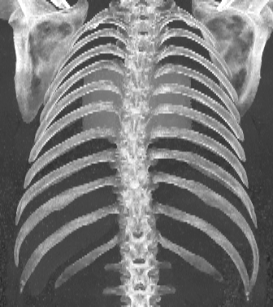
Thick-slab coronal CT projection of the posterior ribs.
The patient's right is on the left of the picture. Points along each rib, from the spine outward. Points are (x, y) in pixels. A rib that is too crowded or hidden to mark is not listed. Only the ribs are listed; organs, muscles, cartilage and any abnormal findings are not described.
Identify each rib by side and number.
Right 1st rib: (113, 12) (93, 26)
Left 1st rib: (171, 9) (192, 25)
Right 2nd rib: (113, 21) (72, 42)
Left 2nd rib: (171, 18)
Right 3rd rib: (114, 32) (93, 35) (71, 51)
Left 3rd rib: (172, 32) (193, 36)
Right 4th rib: (113, 48) (92, 52) (68, 68)
Left 4th rib: (171, 50) (191, 54) (210, 66)
Right 5th rib: (110, 64) (89, 69) (65, 85)
Left 5th rib: (168, 67) (188, 72) (207, 81)
Right 6th rib: (107, 85) (86, 87) (64, 101)
Left 6th rib: (165, 87) (186, 91) (206, 100)
Right 7th rib: (106, 103) (85, 110) (63, 122)
Left 7th rib: (164, 108) (184, 111) (205, 119)
Right 8th rib: (104, 130) (83, 136) (61, 148)
Left 8th rib: (162, 131) (183, 132) (203, 140)
Right 9th rib: (103, 156) (82, 163) (62, 172)
Left 9th rib: (161, 154) (182, 155) (203, 166)
Right 10th rib: (104, 181) (84, 189) (64, 198)
Left 10th rib: (162, 178) (184, 184) (206, 195)
Right 11th rib: (107, 210) (87, 219) (67, 229)
Left 11th rib: (166, 210) (187, 218) (208, 229)
Right 12th rib: (109, 245) (89, 258) (68, 272)
Left 12th rib: (168, 244) (189, 257) (210, 269)